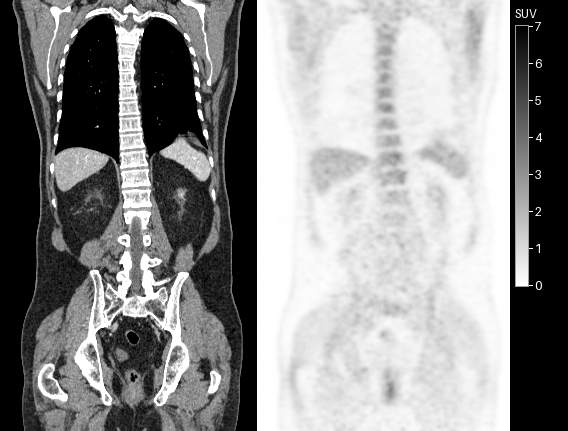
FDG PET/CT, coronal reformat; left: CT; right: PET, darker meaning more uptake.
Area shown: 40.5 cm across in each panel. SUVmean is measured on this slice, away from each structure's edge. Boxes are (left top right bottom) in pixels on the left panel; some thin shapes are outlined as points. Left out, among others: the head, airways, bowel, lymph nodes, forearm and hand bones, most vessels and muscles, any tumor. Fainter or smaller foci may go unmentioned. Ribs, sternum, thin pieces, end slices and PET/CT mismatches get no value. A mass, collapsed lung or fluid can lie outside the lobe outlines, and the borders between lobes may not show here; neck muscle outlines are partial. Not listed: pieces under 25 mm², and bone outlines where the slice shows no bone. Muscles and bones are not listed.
The plane lies in the back part of the trunk.
Outlined structures:
Left kidney: (177 189 184 197)
Liver: (54 147 108 191); SUVmean 1.7
Left lower lobe: (140 56 205 154); SUVmean 0.4
Right lower lobe: (55 63 118 161); SUVmean 0.3
Left upper lobe: (141 18 190 70); SUVmean 0.3
Right upper lobe: (63 16 116 84); SUVmean 0.3
Spleen: (160 138 210 180); SUVmean 1.8